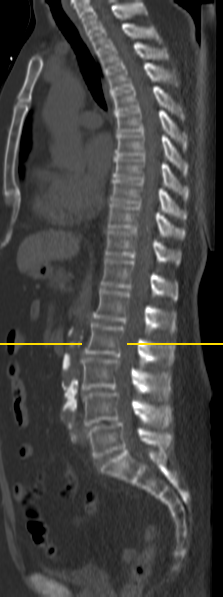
Sagittal CT along the spine; the yellow line, broken over the vertebra, marks the level of the next picture.
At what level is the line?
The slice is at L2.
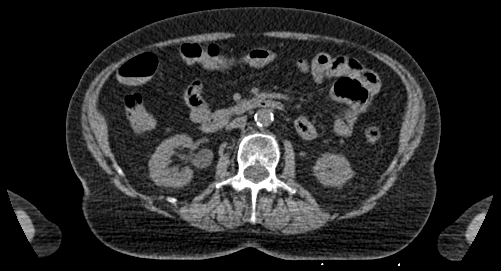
Transverse CT slice, soft-tissue window.
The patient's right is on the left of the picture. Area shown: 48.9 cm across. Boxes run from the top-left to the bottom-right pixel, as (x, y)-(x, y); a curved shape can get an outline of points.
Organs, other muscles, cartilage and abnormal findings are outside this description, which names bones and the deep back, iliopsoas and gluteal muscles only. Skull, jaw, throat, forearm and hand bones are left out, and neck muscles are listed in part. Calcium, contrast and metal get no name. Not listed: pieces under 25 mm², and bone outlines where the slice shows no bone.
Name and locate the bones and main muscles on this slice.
| Structure | Location |
|---|---|
| L2 vertebra | outline (252, 134) (274, 137) (278, 148) (274, 175) (292, 191) (282, 186) (274, 189) (259, 187) (255, 193) (254, 209) (251, 187) (235, 187) (231, 182) (216, 186) (239, 172) (239, 143) and (252, 213)-(255, 221) |
| right 12th rib | (167, 197)-(174, 201) |
| left deep back muscles | (259, 191)-(323, 232) |
| right deep back muscles | (184, 191)-(248, 227) |
| left psoas | (283, 142)-(292, 176) |
| right psoas | (216, 148)-(228, 175) |